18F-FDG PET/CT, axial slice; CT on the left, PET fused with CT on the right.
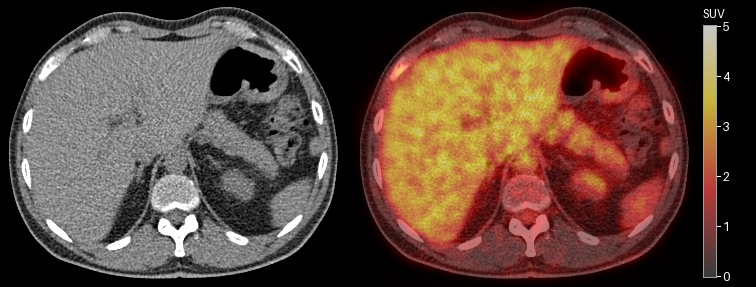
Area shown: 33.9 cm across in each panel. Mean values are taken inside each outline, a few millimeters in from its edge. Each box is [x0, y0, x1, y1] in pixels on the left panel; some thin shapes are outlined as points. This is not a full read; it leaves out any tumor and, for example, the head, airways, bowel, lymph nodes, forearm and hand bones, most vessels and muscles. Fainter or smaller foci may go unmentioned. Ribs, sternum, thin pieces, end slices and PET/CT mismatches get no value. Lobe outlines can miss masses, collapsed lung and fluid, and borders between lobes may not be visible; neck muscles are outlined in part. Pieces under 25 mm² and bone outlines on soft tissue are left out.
Abdominal level.
Left adrenal gland at [207, 156, 219, 167]. Right adrenal gland at [133, 162, 149, 181]. The left kidney is at [220, 169, 253, 199]. The liver is at [30, 35, 232, 242], SUVmean about 3.0. The pancreas is at [202, 111, 276, 176], SUVmean about 2.4, below the liver. Spleen, [270, 179, 310, 225], SUVmean about 1.8, below the liver. Stomach, [208, 43, 286, 104], SUVmean about 1.0, well below the liver. The aorta is at [163, 149, 187, 171], SUVmean about 2.8, similar to the liver. Inferior vena cava [134, 142, 156, 161]: SUVmean about 2.3, below the liver. The portal and splenic vein is at [123, 112, 135, 124] and [213, 140, 219, 147]. Left deep back muscles [185, 228, 252, 262]: SUVmean about 0.7. Right deep back muscles, [110, 231, 172, 264], SUVmean about 0.7. The vertebrae (parts of two levels) are at [185, 214, 196, 227] and [159, 219, 169, 230] and outline 168,225 177,231 183,225 195,228 182,237 181,245 184,253 182,255 174,253 176,252 176,240 160,232. Right ribs: [40, 59, 56, 76] and [23, 109, 32, 130] and [22, 159, 29, 185] and [46, 219, 70, 241] and [107, 237, 129, 248]. The left ribs are at [284, 51, 301, 71] and [311, 100, 321, 122] and [319, 152, 326, 178] and [279, 216, 301, 235] and [228, 233, 247, 244].